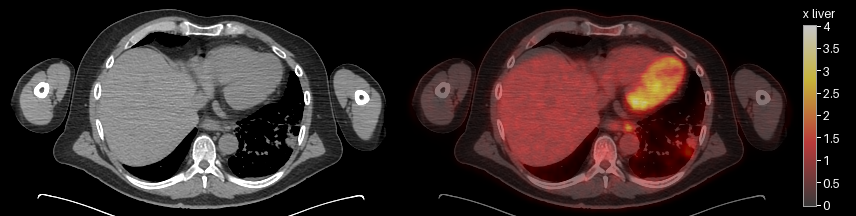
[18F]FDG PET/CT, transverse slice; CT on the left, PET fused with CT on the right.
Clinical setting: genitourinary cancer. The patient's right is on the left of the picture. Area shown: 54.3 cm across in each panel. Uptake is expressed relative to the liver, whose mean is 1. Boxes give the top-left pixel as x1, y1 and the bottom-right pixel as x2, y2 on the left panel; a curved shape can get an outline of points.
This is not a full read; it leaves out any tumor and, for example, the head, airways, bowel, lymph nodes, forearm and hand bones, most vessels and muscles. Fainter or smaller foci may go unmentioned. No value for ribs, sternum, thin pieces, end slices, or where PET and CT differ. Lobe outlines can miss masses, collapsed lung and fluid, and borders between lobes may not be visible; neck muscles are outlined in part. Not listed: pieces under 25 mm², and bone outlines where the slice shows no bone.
Lower chest and upper abdomen.
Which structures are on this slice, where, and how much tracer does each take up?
Liver, x1=100 y1=49 x2=197 y2=165, mean uptake on this slice 1.1 times the whole liver's mean. Lower lobe of the left lung x1=228 y1=103 x2=300 y2=177: about 0.4 x liver away from the focus. Lower lobe of the right lung, outline 194,128 196,131 189,148 178,169 170,177 157,182 147,181 130,173 124,166 124,164 137,167 160,161, about 0.4 x liver. The middle lobe of the right lung is at x1=134 y1=33 x2=189 y2=48. Upper lobe of the left lung x1=278 y1=72 x2=303 y2=109: about 0.1 x liver. The heart muscle is at outline 260,53 270,53 278,59 282,67 281,79 275,89 260,103 245,109 235,109 224,100 223,86 246,61, about 1.7 x liver. Left ventricle x1=234 y1=59 x2=276 y2=98: about 2.1 x liver. The right ventricle is at x1=201 y1=46 x2=259 y2=85, about 0.9 x liver. Aorta, x1=218 y1=134 x2=237 y2=154, about 0.9 x liver. IVC, x1=192 y1=95 x2=205 y2=111, about 0.8 x liver. Left paraspinal muscles, x1=208 y1=176 x2=239 y2=195, about 0.3 x liver. Right paraspinal muscles, x1=171 y1=176 x2=202 y2=194, about 0.3 x liver. Left humerus, x1=355 y1=90 x2=368 y2=104, about 0.2 x liver. Right humerus, x1=34 y1=82 x2=49 y2=97, about 0.3 x liver. Sternum: x1=185 y1=22 x2=221 y2=35. Vertebrae (parts of two levels), x1=183 y1=136 x2=223 y2=181 and x1=203 y1=176 x2=206 y2=186, about 1.0 x liver. Right ribs: x1=126 y1=40 x2=134 y2=47 and x1=106 y1=56 x2=113 y2=67 and x1=94 y1=84 x2=100 y2=98 and x1=96 y1=119 x2=102 y2=138 and outline 183,172 181,180 159,188 139,186 132,183 126,176 139,182 153,184 166,181. Left ribs: x1=273 y1=47 x2=285 y2=57 and x1=295 y1=65 x2=301 y2=75 and x1=305 y1=91 x2=309 y2=104 and x1=299 y1=126 x2=305 y2=144 and x1=216 y1=161 x2=220 y2=166 and outline 280,172 283,172 275,181 260,187 241,185 228,178 230,176 243,181 257,182.
There is a focus of increased uptake in the lower chest or upper abdomen, left of the midline (up to 2.3 x liver), at x1=225 y1=125 x2=229 y2=129. Focal uptake at the edge of the lower lobe of the left lung, at x1=283 y1=145 x2=291 y2=156: up to 1.7 x liver.